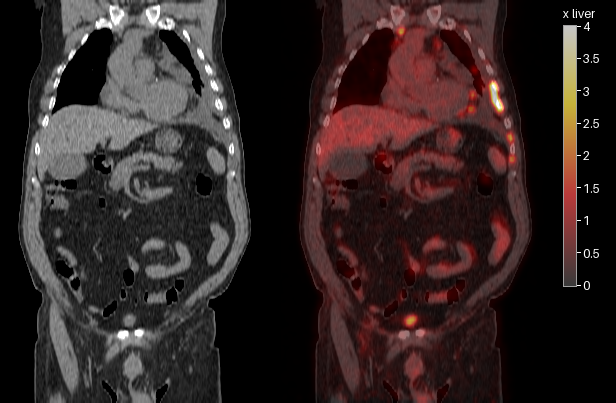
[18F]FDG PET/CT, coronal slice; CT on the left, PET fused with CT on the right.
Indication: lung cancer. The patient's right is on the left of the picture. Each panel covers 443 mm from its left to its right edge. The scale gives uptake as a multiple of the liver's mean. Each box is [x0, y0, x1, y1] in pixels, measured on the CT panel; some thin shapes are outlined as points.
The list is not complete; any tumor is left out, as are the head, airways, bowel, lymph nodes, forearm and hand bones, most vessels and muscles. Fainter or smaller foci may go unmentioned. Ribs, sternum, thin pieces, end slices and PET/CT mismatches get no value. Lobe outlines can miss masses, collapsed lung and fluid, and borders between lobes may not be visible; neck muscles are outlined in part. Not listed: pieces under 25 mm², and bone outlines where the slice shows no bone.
The plane lies in the middle of the trunk.
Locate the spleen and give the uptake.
At [207, 147, 225, 171]; about 0.8 x liver.
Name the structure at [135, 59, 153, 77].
Pulmonary artery, about 0.8 x liver.
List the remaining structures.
Left ventricle: [140, 84, 181, 115]; about 0.6 x liver
Portal or splenic vein: [125, 166, 148, 174] and [101, 141, 105, 146]
Right clavicle: [110, 6, 124, 24]; about 0.5 x liver
Gallbladder: [48, 153, 85, 180]; about 0.3 x liver
Pancreas: outline 139,150 142,153 171,156 175,162 180,162 180,168 178,171 158,171 152,161 143,161 141,158 140,161 135,162 132,168 124,169 121,186 118,187 118,190 113,190 113,187 109,186 109,181 118,162 121,162 126,156 131,156 132,153 138,153; about 0.6 x liver
Right atrium: [99, 78, 133, 115]; about 0.7 x liver
Upper lobe of the right lung: [62, 28, 111, 80]; about 0.3 x liver
Stomach with its contents: [155, 128, 181, 152]; about 0.6 x liver
Bladder: [124, 316, 134, 327]
Liver: [37, 106, 157, 180]; here 0.9 times the whole liver's mean
Middle lobe of the right lung: [53, 78, 105, 111]; about 0.4 x liver
Aorta: [108, 34, 142, 96]; about 0.7 x liver
Right pubic bone near the pubic tubercle: [118, 331, 127, 340]
Left pubic bone near the pubic tubercle: [135, 331, 143, 336]
Heart muscle: outline 156,78 171,78 172,81 179,81 187,91 186,108 173,121 152,121 151,118 147,118 144,115 139,105 139,100 143,100 148,108 155,112 156,116 172,116 173,112 176,112 182,105 182,94 177,90 176,86 171,86 170,83 158,86 157,90 149,90 149,81 155,81; about 0.6 x liver
Right ventricle: [133, 103, 140, 111]
Right ribs: [82, 34, 87, 43] and [69, 50, 74, 58] and [58, 66, 64, 74] and [54, 78, 58, 86] and [49, 97, 54, 108] and [43, 116, 47, 127] and [35, 144, 38, 155]
Left clavicle: [146, 6, 159, 24]; about 0.5 x liver
Left ribs: [166, 19, 173, 27] and [183, 31, 188, 40] and [197, 50, 203, 58] and [205, 66, 212, 74] and [211, 81, 217, 90] and [215, 100, 222, 108] and [224, 119, 228, 127] and [229, 144, 233, 155]
Focal uptake in the chest, left of the midline, at [207, 81, 221, 111]: peak above the display maximum of 4 x liver. Focal uptake in the chest, right of the midline, at [117, 28, 123, 33]: up to 2.5 x liver. A focus of increased uptake lies in the lower chest or upper abdomen, left of the midline, at [227, 134, 231, 140]; up to 2.5 x liver. There is a focus of increased uptake in the chest, left of the midline, next to the heart muscle (up to 1.9 x liver), at [190, 91, 194, 99]. A focus of increased uptake lies in the left lung field, at [192, 69, 194, 71]; up to 1.4 x liver.
There is increased uptake outside the named organs at [229, 156, 231, 161] (up to 2.0 x liver).